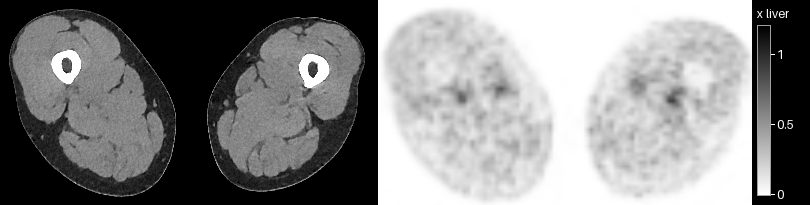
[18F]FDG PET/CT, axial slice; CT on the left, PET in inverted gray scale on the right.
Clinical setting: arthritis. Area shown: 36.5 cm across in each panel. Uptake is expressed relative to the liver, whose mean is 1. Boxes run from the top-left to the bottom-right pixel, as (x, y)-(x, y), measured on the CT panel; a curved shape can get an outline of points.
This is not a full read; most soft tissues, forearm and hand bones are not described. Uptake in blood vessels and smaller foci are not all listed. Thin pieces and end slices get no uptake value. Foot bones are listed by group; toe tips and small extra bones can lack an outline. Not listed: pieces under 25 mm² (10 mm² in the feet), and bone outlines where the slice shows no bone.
The slice passes through the thighs.
[{"structure": "left femur", "location": "(299, 53)-(329, 87)", "uptake": "about 0.1 x liver"}, {"structure": "right femur", "location": "(52, 48)-(82, 82)", "uptake": "about 0.1 x liver"}]